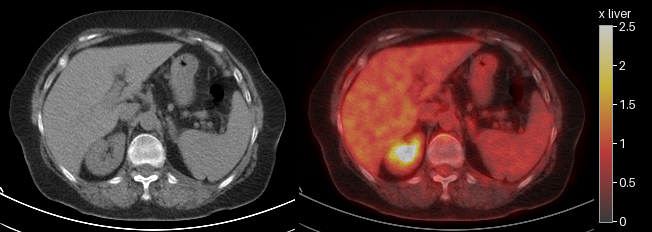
18F-FDG PET/CT, transverse slice; CT on the left, PET fused with CT on the right.
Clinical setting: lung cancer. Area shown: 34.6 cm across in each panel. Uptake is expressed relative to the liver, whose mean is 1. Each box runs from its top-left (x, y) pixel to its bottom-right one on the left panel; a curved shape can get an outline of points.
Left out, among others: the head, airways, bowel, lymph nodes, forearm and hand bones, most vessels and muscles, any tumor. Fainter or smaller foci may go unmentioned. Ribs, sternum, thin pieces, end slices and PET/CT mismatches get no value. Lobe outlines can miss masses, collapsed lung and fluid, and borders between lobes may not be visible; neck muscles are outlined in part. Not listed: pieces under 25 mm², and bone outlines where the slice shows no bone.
Abdominal level.
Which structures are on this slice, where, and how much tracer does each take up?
Anatomy and uptake:
Left adrenal: (167, 117) to (175, 141)
Right kidney: (86, 133) to (125, 174); about 1.9 x liver
Liver: (44, 43) to (181, 173); mean uptake on this slice 1.0 times the whole liver's mean
Spleen: (177, 92) to (250, 180); about 0.8 x liver
Stomach with its contents: (171, 53) to (198, 105); about 0.7 x liver
Aorta: (139, 111) to (158, 129); about 0.8 x liver
IVC: (118, 103) to (138, 120); about 0.8 x liver
Portal or splenic vein: (106, 80) to (122, 103) and (196, 111) to (207, 118)
Left paraspinal muscles: (151, 184) to (203, 206); about 0.4 x liver
Right paraspinal muscles: (88, 183) to (140, 205); about 0.4 x liver
Vertebrae (parts of two levels): (129, 134) to (161, 154) and (131, 157) to (163, 166) and (134, 176) to (157, 198)
Right ribs: (44, 77) to (50, 88) and (38, 114) to (42, 131) and (61, 167) to (74, 180) and (109, 178) to (121, 183)
Left ribs: (234, 69) to (240, 80) and (244, 89) to (250, 101) and (252, 127) to (258, 141) and (167, 174) to (176, 183) and (220, 176) to (233, 187)
Increased uptake in or close to the right kidney lies at (94, 142) to (117, 161); peak above the display maximum of 2.5 x liver.